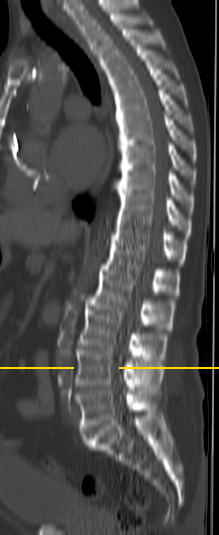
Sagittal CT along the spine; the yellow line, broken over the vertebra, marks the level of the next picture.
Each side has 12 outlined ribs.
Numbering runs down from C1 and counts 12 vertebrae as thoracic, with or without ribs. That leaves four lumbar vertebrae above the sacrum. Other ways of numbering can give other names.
Level: L3.
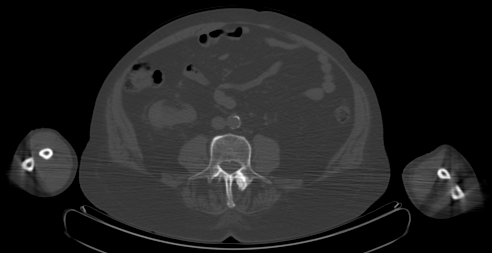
CT, axial slice, bone window.
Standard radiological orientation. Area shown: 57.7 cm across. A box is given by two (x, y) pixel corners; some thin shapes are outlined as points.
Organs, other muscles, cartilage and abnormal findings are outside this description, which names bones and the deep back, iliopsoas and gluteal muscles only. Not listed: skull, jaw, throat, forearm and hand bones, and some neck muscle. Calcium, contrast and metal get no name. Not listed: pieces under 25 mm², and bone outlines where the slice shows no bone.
Labeled structures:
- Part of L2: (235, 177)-(243, 189)
- L3 vertebra: outline (229, 134) (242, 137) (247, 142) (251, 169) (270, 182) (254, 178) (244, 187) (243, 181) (235, 176) (230, 184) (234, 204) (232, 207) (227, 204) (225, 179) (221, 174) (210, 181) (206, 177) (189, 178) (208, 166) (212, 140)
- Left deep back muscles: (236, 185)-(277, 214)
- Right deep back muscles: (181, 184)-(224, 214)
- Left psoas: (253, 136)-(277, 172)
- Right psoas: (181, 137)-(206, 169)